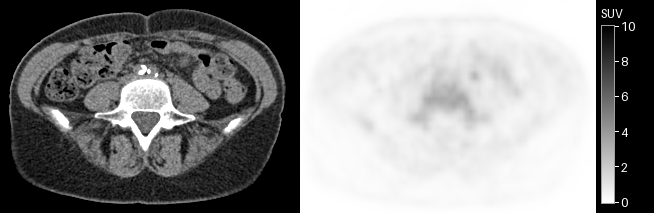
FDG PET/CT, axial view; CT on the left, PET in inverted gray scale on the right.
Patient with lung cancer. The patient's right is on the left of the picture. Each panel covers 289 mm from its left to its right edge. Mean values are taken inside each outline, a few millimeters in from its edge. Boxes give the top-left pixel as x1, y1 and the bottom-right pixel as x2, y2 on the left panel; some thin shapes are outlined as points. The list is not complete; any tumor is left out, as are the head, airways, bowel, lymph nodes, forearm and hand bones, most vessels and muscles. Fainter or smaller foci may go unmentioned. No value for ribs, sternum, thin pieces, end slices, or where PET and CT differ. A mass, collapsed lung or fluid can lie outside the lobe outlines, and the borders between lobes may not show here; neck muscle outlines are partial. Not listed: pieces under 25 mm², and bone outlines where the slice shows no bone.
Level of the iliac crests.
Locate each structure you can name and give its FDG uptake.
[{"structure": "left common iliac artery", "location": "x1=148 y1=66 x2=157 y2=76"}, {"structure": "right common iliac artery", "location": "x1=134 y1=65 x2=145 y2=74"}, {"structure": "right common iliac vein", "location": "x1=123 y1=75 x2=130 y2=81"}, {"structure": "left deep back muscles", "location": "x1=152 y1=134 x2=216 y2=173", "uptake": "SUVmean 0.7"}, {"structure": "right deep back muscles", "location": "x1=74 y1=126 x2=139 y2=173", "uptake": "SUVmean 0.6"}, {"structure": "left psoas", "location": "x1=171 y1=79 x2=205 y2=110", "uptake": "SUVmean 0.9"}, {"structure": "right psoas", "location": "x1=85 y1=82 x2=119 y2=110", "uptake": "SUVmean 0.9"}, {"structure": "left ilium", "location": "x1=223 y1=115 x2=247 y2=134"}, {"structure": "right ilium", "location": "x1=48 y1=108 x2=70 y2=130"}, {"structure": "vertebra", "location": "outline 137,80 164,83 171,105 178,112 194,117 170,128 158,128 145,150 130,125 112,124 108,119 95,116 97,112 117,108 122,101 123,89", "uptake": "SUVmean 2.7"}]